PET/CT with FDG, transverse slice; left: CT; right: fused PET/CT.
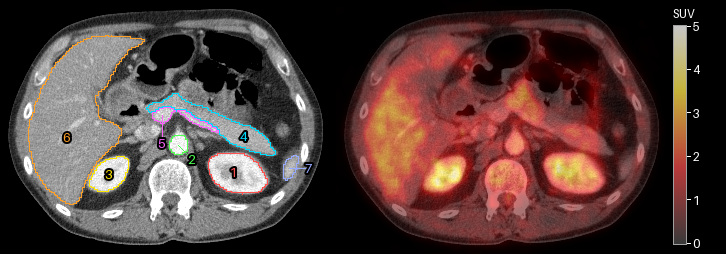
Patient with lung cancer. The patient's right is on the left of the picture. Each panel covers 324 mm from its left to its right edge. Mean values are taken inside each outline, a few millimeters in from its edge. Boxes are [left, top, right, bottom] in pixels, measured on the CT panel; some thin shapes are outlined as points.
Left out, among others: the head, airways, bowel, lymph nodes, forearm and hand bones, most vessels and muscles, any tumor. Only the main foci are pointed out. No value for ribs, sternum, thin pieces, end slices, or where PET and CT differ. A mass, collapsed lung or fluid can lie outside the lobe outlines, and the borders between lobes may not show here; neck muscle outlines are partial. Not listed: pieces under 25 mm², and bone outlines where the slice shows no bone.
Abdomen.
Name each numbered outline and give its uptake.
1: left kidney, SUVmean 2.8
2: aorta, SUVmean 2.2
3: right kidney, SUVmean 3.5
4: pancreas, SUVmean 1.7
5: portal and splenic vein
6: liver, SUVmean 1.9
7: spleen
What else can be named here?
Left adrenal gland: [194, 130, 219, 140]
Right adrenal gland: [119, 136, 138, 143]
Gallbladder: [96, 96, 101, 106]
Stomach: [116, 33, 196, 98]; SUVmean 0.3
Inferior vena cava: [134, 124, 159, 140]; SUVmean 1.5
Left deep back muscles: [179, 207, 259, 235]; SUVmean 0.7
Right deep back muscles: [86, 210, 165, 237]; SUVmean 0.8
Left psoas: [196, 178, 199, 187]
Right psoas: [140, 182, 147, 194]
Vertebra: [149, 159, 191, 220]; SUVmean 2.1
Right ribs: [34, 73, 44, 84] and [23, 104, 30, 118] and [25, 158, 31, 174] and [57, 205, 70, 215] and [103, 210, 122, 217]
Left ribs: [277, 59, 288, 74] and [297, 95, 305, 111] and [302, 144, 307, 161] and [271, 192, 282, 204] and [223, 204, 245, 209]
On PET there is increased uptake at [221, 163, 224, 172], in or next to the left kidney (peak SUV 4.4 in this picture). Increased uptake in or close to the right kidney lies at [98, 178, 103, 185] and [113, 168, 122, 179]; highest among them: peak SUV 4.6 in this picture.